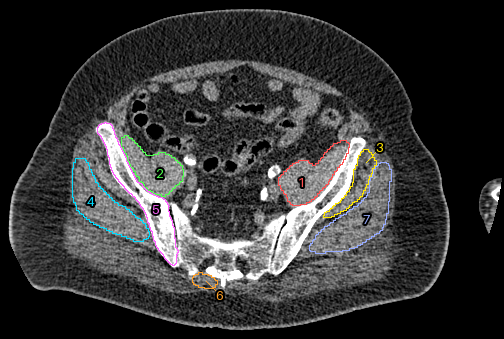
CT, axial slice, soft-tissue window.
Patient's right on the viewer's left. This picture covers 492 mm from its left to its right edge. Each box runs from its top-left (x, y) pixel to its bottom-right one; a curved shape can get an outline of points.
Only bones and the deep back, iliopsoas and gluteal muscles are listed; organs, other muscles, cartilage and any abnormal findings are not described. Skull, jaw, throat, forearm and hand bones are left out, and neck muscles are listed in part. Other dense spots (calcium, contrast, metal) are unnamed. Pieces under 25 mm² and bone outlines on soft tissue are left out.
Pelvis.
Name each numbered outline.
1: left iliopsoas muscle
2: right iliopsoas muscle
3: left gluteus minimus
4: right gluteus medius
5: right iliac bone
6: right paraspinal muscles
7: left gluteus medius
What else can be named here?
Left iliac bone: outline (354, 137) (361, 138) (365, 144) (353, 167) (348, 189) (316, 219) (288, 264) (279, 273) (273, 273) (273, 256) (286, 216) (294, 208) (309, 203) (325, 188) (347, 157) (350, 140)
Sacrum: (173, 207) to (282, 286)
Left paraspinal muscles: (235, 282) to (251, 290)
Left gluteus maximus: (273, 246) to (391, 296)
Right gluteus maximus: outline (70, 215) (80, 218) (99, 234) (165, 263) (179, 277) (179, 287) (174, 290) (155, 287) (81, 258) (67, 242) (66, 220)
Right gluteus minimus: outline (92, 142) (100, 145) (109, 171) (135, 205) (123, 201) (99, 181) (90, 159)